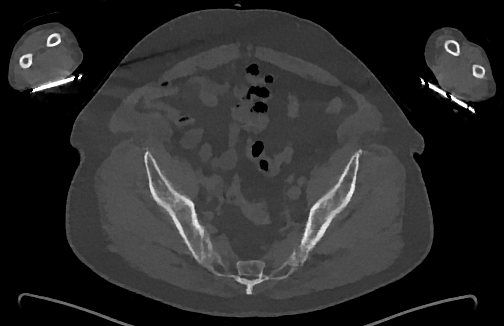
Transverse CT slice, bone window.
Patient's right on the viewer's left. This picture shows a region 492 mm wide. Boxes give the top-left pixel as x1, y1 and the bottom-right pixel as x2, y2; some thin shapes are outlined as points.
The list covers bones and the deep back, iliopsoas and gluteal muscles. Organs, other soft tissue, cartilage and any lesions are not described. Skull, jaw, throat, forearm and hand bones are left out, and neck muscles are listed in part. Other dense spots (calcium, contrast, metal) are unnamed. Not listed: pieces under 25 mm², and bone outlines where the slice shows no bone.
Pelvic level.
| Structure | Location |
|---|---|
| left ilium | outline 358,151 356,184 350,201 333,218 300,264 298,252 312,205 338,181 |
| right ilium | outline 146,149 171,185 193,203 196,221 205,237 201,260 192,256 168,212 152,198 143,159 |
| sacrum | outline 206,237 211,250 231,275 237,273 238,261 261,261 264,263 262,273 270,275 294,252 297,265 284,279 263,280 253,286 251,294 247,294 244,284 214,274 206,267 |
| right deep back muscles | x1=227 y1=280 x2=238 y2=288 |
| left gluteus maximus | x1=291 y1=232 x2=400 y2=293 |
| right gluteus maximus | outline 110,226 191,266 200,267 209,278 210,288 204,291 177,285 134,265 111,245 107,233 |
| left gluteus medius | outline 385,155 393,158 400,169 397,211 390,222 372,236 328,251 325,248 328,240 370,197 374,175 |
| right gluteus medius | x1=100 y1=155 x2=180 y2=246 |
| left gluteus minimus | outline 365,155 375,155 380,160 369,191 344,219 334,220 356,191 359,166 |
| right gluteus minimus | outline 130,150 138,153 147,188 169,219 157,216 139,196 128,168 |
| left iliopsoas | x1=307 y1=141 x2=357 y2=199 |
| right iliopsoas | x1=148 y1=140 x2=196 y2=194 |